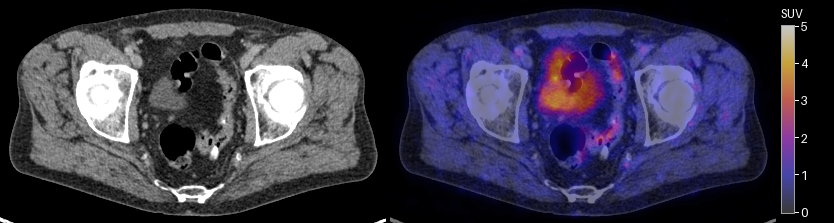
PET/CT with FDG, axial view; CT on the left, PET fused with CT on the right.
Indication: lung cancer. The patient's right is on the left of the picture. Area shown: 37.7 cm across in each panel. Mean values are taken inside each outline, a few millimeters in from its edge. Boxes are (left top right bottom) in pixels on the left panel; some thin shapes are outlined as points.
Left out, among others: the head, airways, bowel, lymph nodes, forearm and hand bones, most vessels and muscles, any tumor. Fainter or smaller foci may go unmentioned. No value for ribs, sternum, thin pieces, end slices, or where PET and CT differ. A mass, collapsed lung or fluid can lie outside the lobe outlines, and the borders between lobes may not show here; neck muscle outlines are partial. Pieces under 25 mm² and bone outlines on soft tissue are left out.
The slice passes through the pelvis.
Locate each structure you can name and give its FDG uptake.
The urinary bladder is at (149 76 185 109), peak SUV 4.1 in this picture. Left external iliac or femoral artery: (250 44 261 54). The right external iliac or femoral artery is at (125 46 132 54). The left external iliac or femoral vein is at (240 52 253 66). Right external iliac or femoral vein: (131 54 141 66). The left gluteus maximus is at (230 134 355 196), SUVmean 0.6. The right gluteus maximus is at (33 130 158 197), SUVmean 0.6. Left gluteus medius (310 75 353 140): SUVmean 0.9. The right gluteus medius is at (23 67 69 136), SUVmean 0.9. Left gluteus minimus, outline 319,67 329,72 323,103 315,119 302,131 300,121 313,103, SUVmean 1.0. Right gluteus minimus, outline 54,58 62,61 67,85 87,128 77,123 60,102 51,74, SUVmean 1.0. Left iliopsoas (257 37 316 63): SUVmean 0.9. The right iliopsoas is at (70 35 126 63), SUVmean 0.9. Left ilium and acetabulum (244 65 305 145): SUVmean 0.5. The right ilium and acetabulum are at (77 60 136 142), SUVmean 0.5. Sacrum outline 155,180 163,188 171,189 179,189 183,186 203,186 210,191 220,185 222,187 206,197 203,202 198,202 197,197 184,197 183,201 180,202 170,190 165,190 155,185: SUVmean 0.4. The left femur is at (267 79 306 115), SUVmean 0.4. The right femur is at (89 85 109 105).